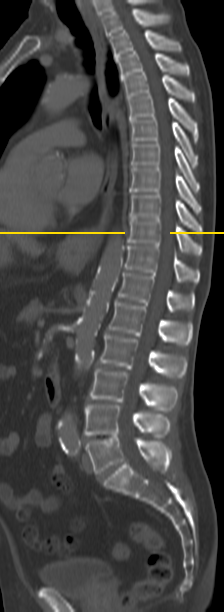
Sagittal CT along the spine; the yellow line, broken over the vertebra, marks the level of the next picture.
Level: T10.
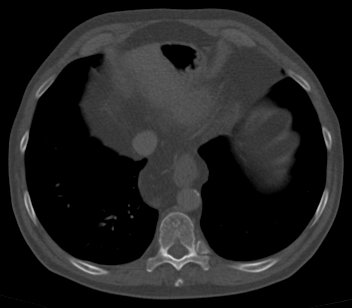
Transverse CT slice, bone window.
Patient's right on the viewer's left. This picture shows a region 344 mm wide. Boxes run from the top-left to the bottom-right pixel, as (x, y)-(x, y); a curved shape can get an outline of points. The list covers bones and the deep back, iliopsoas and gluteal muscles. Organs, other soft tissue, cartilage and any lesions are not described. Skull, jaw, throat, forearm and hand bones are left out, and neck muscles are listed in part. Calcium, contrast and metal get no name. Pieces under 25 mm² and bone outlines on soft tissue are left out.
On this slice:
- T10 vertebra: (146, 211)-(208, 271)
- Left 7th rib: (286, 70)-(309, 89)
- Left 8th rib: (322, 125)-(330, 147)
- Left 9th rib: (313, 188)-(327, 224)
- Left 10th rib: (231, 258)-(278, 271) and (197, 241)-(208, 256)
- Right 7th rib: (36, 76)-(53, 97)
- Right 8th rib: (20, 130)-(28, 152)
- Right 9th rib: (23, 190)-(35, 223)
- Right 10th rib: (68, 258)-(107, 274)
- Left deep back muscles: (185, 267)-(236, 284)
- Right deep back muscles: (125, 265)-(173, 284)